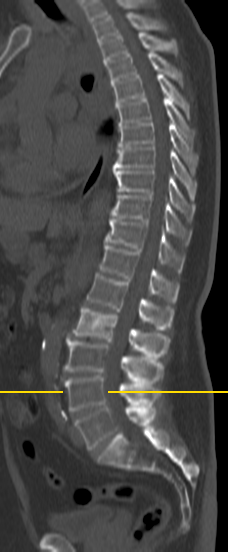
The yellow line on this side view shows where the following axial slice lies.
The slice is at L4.
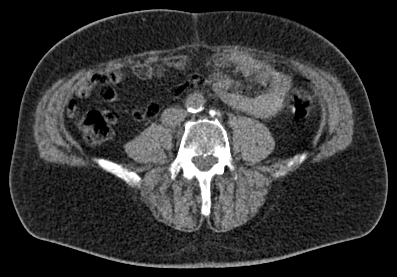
Axial CT, soft-tissue window.
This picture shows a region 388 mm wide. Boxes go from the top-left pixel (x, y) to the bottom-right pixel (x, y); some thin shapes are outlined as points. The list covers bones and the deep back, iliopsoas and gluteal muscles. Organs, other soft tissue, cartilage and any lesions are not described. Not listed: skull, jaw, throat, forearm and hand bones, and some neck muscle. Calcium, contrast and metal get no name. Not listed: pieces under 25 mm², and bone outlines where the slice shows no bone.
[{"structure": "L4", "location": "(170, 120) to (232, 215)"}, {"structure": "left iliac bone", "location": "(274, 153) to (305, 176)"}, {"structure": "right iliac bone", "location": "outline (94, 159) (115, 163) (136, 174) (139, 179) (138, 184) (131, 185) (123, 178) (108, 172)"}, {"structure": "left paraspinal muscles", "location": "(215, 175) to (268, 228)"}, {"structure": "right paraspinal muscles", "location": "(145, 175) to (198, 227)"}, {"structure": "left psoas muscle", "location": "(230, 117) to (271, 160)"}, {"structure": "right psoas muscle", "location": "(129, 124) to (172, 162)"}]